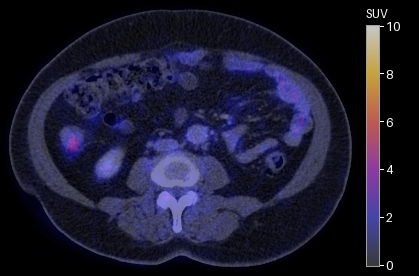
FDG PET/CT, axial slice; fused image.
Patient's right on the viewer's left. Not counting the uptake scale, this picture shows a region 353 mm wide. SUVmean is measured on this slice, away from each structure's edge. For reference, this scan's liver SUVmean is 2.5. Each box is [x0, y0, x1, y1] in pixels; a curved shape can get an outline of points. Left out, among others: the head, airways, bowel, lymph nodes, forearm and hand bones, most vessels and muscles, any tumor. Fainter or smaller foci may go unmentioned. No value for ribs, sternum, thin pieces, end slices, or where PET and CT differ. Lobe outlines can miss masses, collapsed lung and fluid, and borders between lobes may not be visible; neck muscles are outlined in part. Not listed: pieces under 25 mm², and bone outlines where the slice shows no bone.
The slice passes through the abdomen.
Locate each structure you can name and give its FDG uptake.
[{"structure": "right kidney", "location": "[95, 148, 123, 176]"}, {"structure": "aorta", "location": "[186, 125, 206, 143]", "uptake": "SUVmean about 1.6, below the liver"}, {"structure": "inferior vena cava", "location": "[154, 139, 177, 150]"}, {"structure": "left deep back muscles", "location": "[184, 202, 234, 241]", "uptake": "SUVmean about 0.9"}, {"structure": "right deep back muscles", "location": "[120, 205, 170, 241]", "uptake": "SUVmean about 0.9"}, {"structure": "left psoas", "location": "[204, 157, 226, 190]", "uptake": "SUVmean about 0.8"}, {"structure": "right psoas", "location": "[127, 157, 148, 192]", "uptake": "SUVmean about 0.9"}, {"structure": "vertebrae (parts of two levels)", "location": "outline 167,158 178,158 163,167 163,177 167,181 186,182 190,178 190,173 197,172 194,183 186,186 164,186 156,183 152,173 and [190, 192, 197, 201] and [156, 193, 166, 204] and [161, 195, 192, 231]"}]